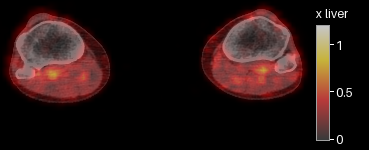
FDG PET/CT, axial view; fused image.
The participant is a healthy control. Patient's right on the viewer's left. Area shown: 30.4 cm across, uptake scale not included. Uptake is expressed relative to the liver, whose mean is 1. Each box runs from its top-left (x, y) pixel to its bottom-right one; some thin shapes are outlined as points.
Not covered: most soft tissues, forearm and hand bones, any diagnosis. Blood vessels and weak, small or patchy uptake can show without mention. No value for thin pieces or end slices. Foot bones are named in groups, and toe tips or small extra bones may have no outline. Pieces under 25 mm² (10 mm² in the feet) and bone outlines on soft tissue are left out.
At or near the knees.
Outlined structures:
- Left fibula: (274, 53) to (295, 73); mean uptake 0.1 times the liver's
- Right fibula: (16, 65) to (36, 78)
- Left tibia: (222, 16) to (289, 63); mean uptake 0.1 times the liver's
- Right tibia: (16, 21) to (84, 72); mean uptake 0.1 times the liver's